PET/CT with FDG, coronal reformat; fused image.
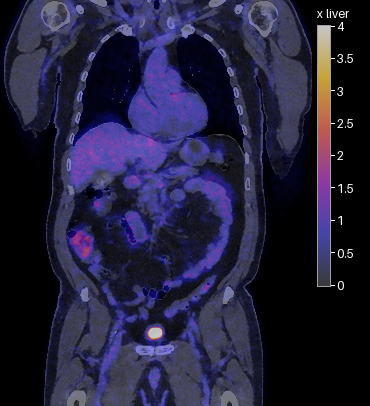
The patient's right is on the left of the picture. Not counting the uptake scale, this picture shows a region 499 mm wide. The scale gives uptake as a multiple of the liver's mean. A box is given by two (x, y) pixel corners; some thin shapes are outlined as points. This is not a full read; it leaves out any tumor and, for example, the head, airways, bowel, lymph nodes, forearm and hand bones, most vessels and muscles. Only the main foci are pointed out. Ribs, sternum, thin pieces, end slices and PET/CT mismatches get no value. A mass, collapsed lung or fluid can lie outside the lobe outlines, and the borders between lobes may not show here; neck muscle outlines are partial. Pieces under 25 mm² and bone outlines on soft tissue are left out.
The plane lies in the middle of the trunk.
[{"structure": "urinary bladder", "location": "(144, 324)-(164, 339)", "uptake": "peak above 4 times the liver's mean, the top of the scale"}, {"structure": "liver", "location": "(71, 121)-(179, 191)", "uptake": "here 1.0 times the whole liver's mean"}, {"structure": "left lower lobe", "location": "(192, 115)-(242, 145)", "uptake": "mean uptake 0.1 times the liver's"}, {"structure": "right lower lobe", "location": "(74, 109)-(130, 140)", "uptake": "mean uptake 0.3 times the liver's"}, {"structure": "right middle lobe", "location": "(81, 81)-(137, 114)", "uptake": "mean uptake 0.2 times the liver's"}, {"structure": "left upper lobe", "location": "(177, 34)-(237, 121)", "uptake": "mean uptake 0.2 times the liver's"}, {"structure": "right upper lobe", "location": "(86, 32)-(139, 84)", "uptake": "mean uptake 0.2 times the liver's"}, {"structure": "pancreas", "location": "(136, 172)-(162, 213) and (170, 165)-(197, 179)", "uptake": "mean uptake 0.7 times the liver's"}, {"structure": "stomach", "location": "(179, 137)-(209, 165)", "uptake": "mean uptake 0.5 times the liver's"}, {"structure": "left thyroid lobe", "location": "(155, 11)-(162, 14)"}, {"structure": "right thyroid lobe", "location": "(145, 10)-(154, 18)"}, {"structure": "myocardium", "location": "outline (177, 91) (192, 91) (204, 100) (209, 116) (205, 128) (201, 131) (191, 135) (173, 135) (167, 130) (161, 109) (167, 115) (170, 124) (180, 131) (196, 129) (204, 120) (204, 110) (200, 102) (192, 96) (173, 98) (171, 95)", "uptake": "mean uptake 0.7 times the liver's"}, {"structure": "right atrium", "location": "(127, 89)-(160, 135)", "uptake": "mean uptake 0.8 times the liver's"}, {"structure": "left ventricle", "location": "(161, 96)-(203, 130)", "uptake": "mean uptake 0.8 times the liver's"}, {"structure": "right ventricle", "location": "(158, 110)-(166, 131)"}, {"structure": "aorta", "location": "(144, 46)-(167, 103)", "uptake": "mean uptake 0.9 times the liver's"}, {"structure": "left external iliac or femoral artery", "location": "(188, 317)-(195, 328)"}, {"structure": "right external iliac or femoral artery", "location": "(110, 320)-(121, 335)"}, {"structure": "left external iliac or femoral vein", "location": "(185, 325)-(192, 343)"}, {"structure": "right external iliac or femoral vein", "location": "(113, 329)-(123, 349)"}, {"structure": "portal and splenic vein", "location": "(156, 180)-(164, 186) and (170, 179)-(177, 183) and (128, 159)-(134, 163)"}, {"structure": "pulmonary artery", "location": "(164, 69)-(179, 90)", "uptake": "mean uptake 0.9 times the liver's"}, {"structure": "left iliopsoas", "location": "(197, 290)-(223, 366)", "uptake": "mean uptake 0.2 times the liver's"}, {"structure": "right iliopsoas", "location": "(89, 300)-(109, 355)", "uptake": "mean uptake 0.2 times the liver's"}, {"structure": "left pubic bone", "location": "(155, 344)-(173, 355)", "uptake": "mean uptake 0.8 times the liver's"}, {"structure": "left ilium", "location": "(222, 286)-(233, 303)", "uptake": "mean uptake 0.4 times the liver's"}, {"structure": "right pubic bone near the pubic tubercle", "location": "(135, 345)-(153, 355)", "uptake": "mean uptake 0.6 times the liver's"}, {"structure": "right ilium", "location": "(80, 287)-(87, 300)"}, {"structure": "left clavicle", "location": "(210, 0)-(224, 5) and (168, 17)-(173, 28)"}, {"structure": "right clavicle", "location": "(91, 0)-(106, 5) and (140, 19)-(143, 24)"}, {"structure": "left femur", "location": "(221, 389)-(237, 405)", "uptake": "mean uptake 0.1 times the liver's"}, {"structure": "right femur", "location": "(66, 389)-(85, 405)", "uptake": "mean uptake 0.1 times the liver's"}, {"structure": "left humerus", "location": "(248, 0)-(277, 35)", "uptake": "mean uptake 0.2 times the liver's"}, {"structure": "right humerus", "location": "(41, 0)-(69, 30)", "uptake": "mean uptake 0.2 times the liver's"}, {"structure": "left scapula", "location": "(235, 4)-(242, 13)"}, {"structure": "right scapula", "location": "(76, 4)-(82, 13)"}, {"structure": "right ribs", "location": "(115, 24)-(131, 34) and (101, 35)-(109, 40) and (88, 52)-(95, 60) and (82, 71)-(86, 80) and (77, 91)-(81, 101) and (75, 112)-(79, 121) and (69, 132)-(73, 143) and (66, 159)-(69, 169) and (68, 185)-(73, 194)"}, {"structure": "left ribs", "location": "(181, 24)-(194, 36) and (204, 34)-(212, 40) and (218, 49)-(225, 56) and (227, 67)-(232, 75) and (233, 87)-(237, 96) and (237, 105)-(242, 114) and (242, 125)-(246, 134) and (244, 151)-(248, 161) and (244, 177)-(249, 188)"}]